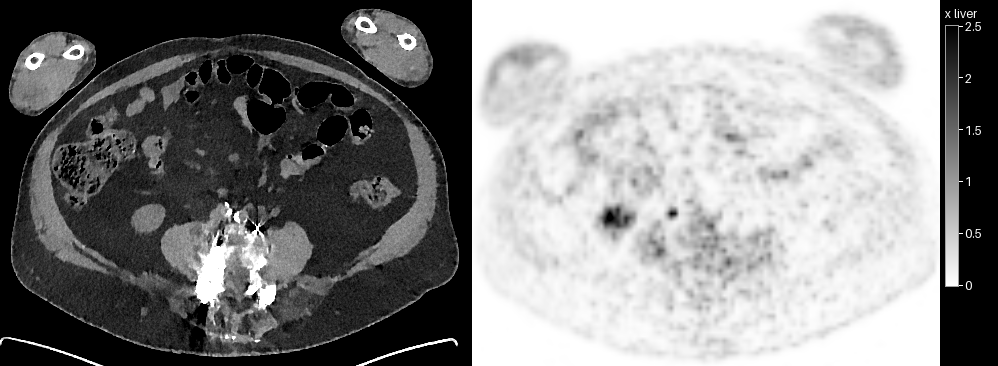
18F-FDG PET/CT, transverse slice; CT on the left, PET in inverted gray scale on the right.
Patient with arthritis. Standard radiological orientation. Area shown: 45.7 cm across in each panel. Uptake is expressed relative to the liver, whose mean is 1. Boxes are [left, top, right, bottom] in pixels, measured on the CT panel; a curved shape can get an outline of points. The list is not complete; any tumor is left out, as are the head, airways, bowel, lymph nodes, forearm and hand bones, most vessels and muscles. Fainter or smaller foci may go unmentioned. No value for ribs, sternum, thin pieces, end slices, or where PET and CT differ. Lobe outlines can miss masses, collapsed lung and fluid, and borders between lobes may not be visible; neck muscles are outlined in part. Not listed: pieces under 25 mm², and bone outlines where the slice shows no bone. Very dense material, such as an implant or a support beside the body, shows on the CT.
Abdomen.
Right kidney, [133, 204, 163, 231], mean uptake 1.7 times the liver's. The left common iliac artery is at [235, 211, 247, 221]. The right common iliac artery is at [217, 204, 233, 215]. Left deep back muscles [243, 292, 308, 334]: mean uptake 0.2 times the liver's. The right deep back muscles are at [169, 296, 227, 332], mean uptake 0.1 times the liver's. Left psoas, [269, 225, 308, 275], mean uptake 0.6 times the liver's. Right psoas, [163, 222, 207, 271], mean uptake 0.7 times the liver's. Vertebrae (parts of two levels) [218, 227, 266, 286] and [207, 237, 215, 251] and [247, 283, 257, 294]: mean uptake 0.8 times the liver's.
On PET there is increased uptake at [133, 211, 145, 223], in or next to the right kidney (peak over 2.5 x liver, where the scale ends).